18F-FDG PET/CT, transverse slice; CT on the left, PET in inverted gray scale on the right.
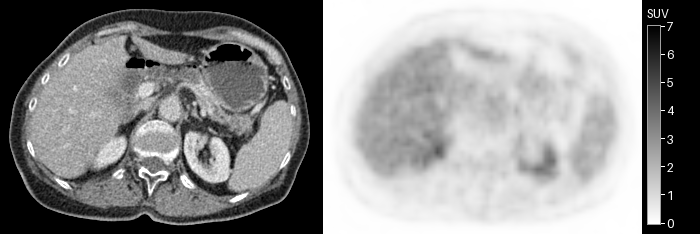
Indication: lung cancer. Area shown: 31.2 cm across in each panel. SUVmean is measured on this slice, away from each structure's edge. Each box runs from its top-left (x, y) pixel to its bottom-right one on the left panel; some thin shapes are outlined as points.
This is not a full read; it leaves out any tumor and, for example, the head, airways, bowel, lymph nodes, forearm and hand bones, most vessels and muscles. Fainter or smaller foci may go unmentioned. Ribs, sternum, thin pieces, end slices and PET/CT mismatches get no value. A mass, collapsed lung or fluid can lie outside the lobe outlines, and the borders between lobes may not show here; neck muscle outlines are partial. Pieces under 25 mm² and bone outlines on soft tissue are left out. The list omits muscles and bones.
Abdomen.
| Structure | Location | Uptake |
|---|---|---|
| left adrenal gland | (191, 108) to (202, 121) | - |
| right adrenal gland | (126, 116) to (134, 120) | - |
| left kidney | (184, 131) to (230, 181) | SUVmean 2.5 |
| right kidney | (95, 138) to (125, 167) | SUVmean 3.8 |
| liver | (31, 36) to (133, 178) and (132, 36) to (187, 64) | SUVmean 2.5 |
| pancreas | outline (180, 71) (197, 71) (220, 109) (226, 115) (250, 118) (250, 129) (238, 135) (227, 124) (212, 120) (201, 109) (190, 83) (163, 80) (164, 76) | SUVmean 1.3 |
| spleen | (228, 101) to (291, 192) | SUVmean 1.8 |
| stomach | (195, 42) to (268, 112) | SUVmean 1.1 |
| aorta | (158, 98) to (180, 121) | SUVmean 2.0 |
| inferior vena cava | (129, 101) to (151, 115) | - |
| portal and splenic vein | (135, 82) to (154, 98) and (200, 110) to (205, 115) | SUVmean 2.2 |
Increased uptake in or close to the right kidney lies at (112, 146) to (118, 154); peak SUV 4.7 in this picture.